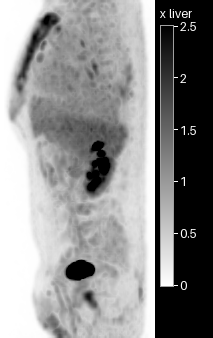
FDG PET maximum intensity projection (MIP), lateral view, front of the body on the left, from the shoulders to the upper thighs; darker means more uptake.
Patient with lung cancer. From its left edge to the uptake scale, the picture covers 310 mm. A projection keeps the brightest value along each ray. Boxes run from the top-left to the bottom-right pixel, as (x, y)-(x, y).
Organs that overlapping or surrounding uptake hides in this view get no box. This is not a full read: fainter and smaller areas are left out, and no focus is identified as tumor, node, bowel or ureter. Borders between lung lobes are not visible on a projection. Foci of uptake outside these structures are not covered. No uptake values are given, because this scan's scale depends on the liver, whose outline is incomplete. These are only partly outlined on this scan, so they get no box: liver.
Visible uptake, head to foot:
Urinary bladder: (63, 259)-(95, 283)
Kidney region: (81, 134)-(116, 198)